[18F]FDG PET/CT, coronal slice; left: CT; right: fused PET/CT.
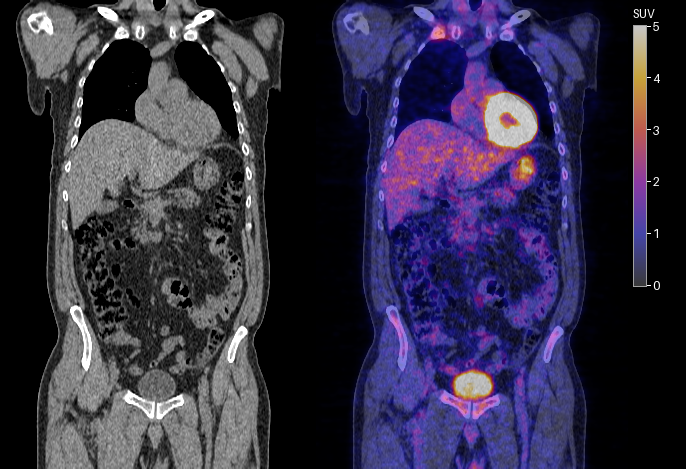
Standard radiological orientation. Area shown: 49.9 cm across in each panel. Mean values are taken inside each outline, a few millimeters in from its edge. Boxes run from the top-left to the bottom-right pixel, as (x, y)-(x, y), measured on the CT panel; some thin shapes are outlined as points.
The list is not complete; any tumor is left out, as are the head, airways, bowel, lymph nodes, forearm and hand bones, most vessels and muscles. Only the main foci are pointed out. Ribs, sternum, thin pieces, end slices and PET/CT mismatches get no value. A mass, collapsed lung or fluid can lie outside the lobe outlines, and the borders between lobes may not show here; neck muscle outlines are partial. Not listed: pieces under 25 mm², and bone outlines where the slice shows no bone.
The plane lies in the front part of the trunk.
On this slice:
- Urinary bladder: (138, 370)-(174, 399); peak above SUV 5, the top of the scale
- Gallbladder: (96, 201)-(115, 213); SUVmean 1.2, below the liver
- Liver: (68, 120)-(198, 228); SUVmean 2.1
- Right lower lobe: (80, 131)-(83, 136)
- Right middle lobe: (80, 92)-(140, 132); SUVmean 0.6, well below the liver
- Left upper lobe: (175, 41)-(237, 136); SUVmean 0.4, well below the liver
- Right upper lobe: (83, 39)-(149, 95); SUVmean 0.6, well below the liver
- Pancreas: (131, 197)-(161, 241) and (172, 188)-(199, 207); SUVmean 1.6, below the liver
- Stomach: (193, 158)-(218, 188); SUVmean 2.9, above the liver
- Left thyroid lobe: (158, 15)-(160, 23)
- Right thyroid lobe: (142, 2)-(157, 25)
- Myocardium: (171, 99)-(220, 147); above SUV 5, the top of the scale
- Right atrium: (134, 90)-(161, 132); SUVmean 1.7, below the liver
- Left ventricle: (181, 105)-(213, 140); above SUV 5, the top of the scale
- Right ventricle: (157, 109)-(178, 142); SUVmean 1.9, similar to the liver
- Aorta: (148, 62)-(170, 106); SUVmean 1.6, below the liver
- Left external iliac or femoral artery: (202, 375)-(208, 399)
- Left femoral artery: (206, 403)-(210, 415)
- Right external iliac artery: (110, 360)-(114, 372)
- Left external iliac or femoral vein: (197, 383)-(205, 412); SUVmean 1.1, below the liver
- Right external iliac or femoral vein: (110, 368)-(118, 385)
- Portal and splenic vein: (154, 199)-(171, 211) and (129, 173)-(135, 179)
- Main pulmonary artery: (168, 79)-(185, 100); SUVmean 1.5, below the liver
- Right gluteus medius: (51, 332)-(72, 385); SUVmean 0.8
- Left gluteus minimus: (235, 343)-(243, 359)
- Right gluteus minimus: (70, 323)-(81, 372); SUVmean 0.9
- Left iliopsoas: (211, 338)-(231, 406); SUVmean 0.8
- Right iliopsoas: (79, 330)-(107, 412); SUVmean 1.0
- Left pubic bone: (157, 394)-(182, 419); SUVmean 2.2
- Left ilium: (228, 325)-(246, 361); SUVmean 1.6
- Right ilium: outline (75, 304) (81, 310) (83, 322) (91, 343) (90, 359) (86, 370) (82, 365) (82, 332) (70, 312) (71, 306); SUVmean 1.6
- Right pubic bone: (124, 390)-(154, 417); SUVmean 2.2
- Left clavicle: outline (206, 9) (212, 11) (212, 16) (210, 18) (185, 29) (186, 24) (192, 23) (196, 15) (200, 11) (205, 11) and (170, 26)-(174, 37); SUVmean 0.4
- Right clavicle: (98, 8)-(116, 20) and (135, 26)-(143, 37); SUVmean 0.9
- Right humerus: (27, 11)-(52, 35); SUVmean 0.6
- Right ribs: (115, 24)-(128, 38) and (102, 43)-(107, 53) and (88, 60)-(93, 68) and (80, 77)-(84, 87) and (77, 98)-(81, 106) and (75, 116)-(79, 127) and (71, 135)-(76, 147) and (65, 161)-(69, 170) and (63, 189)-(67, 200) and (62, 219)-(67, 228)
- Left ribs: (183, 28)-(196, 40) and (202, 45)-(208, 53) and (218, 62)-(223, 72) and (228, 83)-(234, 91) and (233, 101)-(239, 112) and (237, 122)-(243, 132) and (242, 144)-(248, 155) and (246, 167)-(250, 177) and (247, 195)-(249, 205) and (247, 223)-(250, 226)